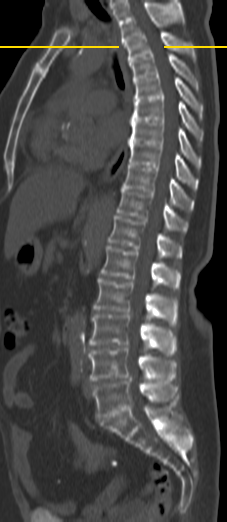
The yellow line on this side view shows where the following axial slice lies.
The slice is at T4.
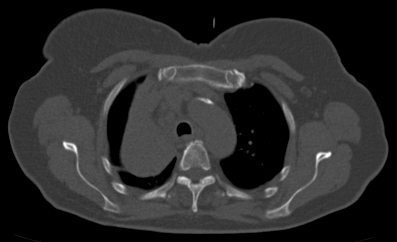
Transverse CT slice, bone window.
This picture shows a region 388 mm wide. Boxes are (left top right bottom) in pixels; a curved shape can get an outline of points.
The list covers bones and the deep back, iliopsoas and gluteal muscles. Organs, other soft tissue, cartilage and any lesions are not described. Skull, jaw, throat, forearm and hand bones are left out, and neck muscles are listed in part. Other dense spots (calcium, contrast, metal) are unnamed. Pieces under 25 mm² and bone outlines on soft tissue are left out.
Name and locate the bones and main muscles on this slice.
T4: (180 140 210 170) and outline 207,176 213,177 214,181 202,188 197,196 196,210 192,210 194,202 192,191 186,184 178,182 178,177 188,179 192,183 199,183. Left rib 1: (234 70 245 87). Left rib 2: (283 103 294 132). The left rib 3 is at (280 166 288 181). Left rib 4 at (264 187 276 196). The left rib 5 is at (227 187 248 198). Right rib 2 at (103 80 125 115). The right rib 3 is at (103 157 111 173). Right rib 4 at (112 182 126 193). Right rib 5: (142 181 173 198). The sternum is at (174 64 226 86). Left scapula: outline 319,151 329,151 330,155 318,163 311,187 303,188 294,196 287,214 267,216 266,210 284,203 311,179 315,169 315,155. Right scapula at outline 64,141 76,145 81,173 119,206 117,211 104,208 103,197 80,176 76,168 75,154 63,146. Left paraspinal muscles: (201 190 226 209). Right paraspinal muscles: (166 188 191 207).